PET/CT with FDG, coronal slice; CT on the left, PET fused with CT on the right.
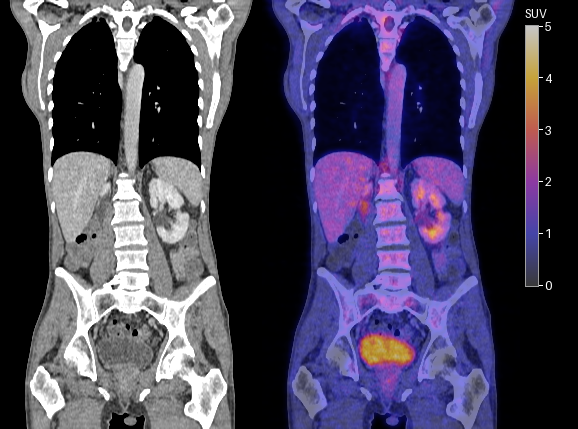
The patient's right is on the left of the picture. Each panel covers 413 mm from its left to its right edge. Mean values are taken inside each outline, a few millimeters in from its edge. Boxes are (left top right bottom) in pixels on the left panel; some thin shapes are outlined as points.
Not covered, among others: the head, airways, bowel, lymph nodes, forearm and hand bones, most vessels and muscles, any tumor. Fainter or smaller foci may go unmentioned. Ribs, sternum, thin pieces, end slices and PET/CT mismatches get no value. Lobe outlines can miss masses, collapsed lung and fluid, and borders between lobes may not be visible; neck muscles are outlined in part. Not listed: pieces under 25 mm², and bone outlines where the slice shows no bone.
The plane lies in the back part of the trunk.
Anatomy and uptake:
Left adrenal gland: (146 170 148 173)
Right adrenal gland: (109 167 112 175)
Urinary bladder: (101 341 149 362); peak SUV 4.5 in this picture
Left kidney: (149 178 183 209) and (156 212 188 243); SUVmean 2.3
Right kidney: (100 184 109 194)
Liver: (52 152 109 243); SUVmean 1.8
Left lower lobe: (139 75 199 168); SUVmean 0.4
Right lower lobe: (52 66 120 162); SUVmean 0.3
Left upper lobe: (134 17 197 91); SUVmean 0.3
Right upper lobe: (53 17 115 87); SUVmean 0.3
Spleen: (153 157 200 205); SUVmean 1.7
Aorta: (123 64 144 173); SUVmean 1.5
Left deep back muscles: (134 0 148 6)
Right deep back muscles: (106 0 121 8); SUVmean 1.1
Left gluteus medius: (195 287 227 362); SUVmean 0.8
Right gluteus medius: (32 279 70 368); SUVmean 0.8
Left gluteus minimus: outline 190,311 194,313 192,331 195,333 195,338 205,356 206,362 199,361 185,329 186,317; SUVmean 0.8
Right gluteus minimus: outline 71,318 74,320 73,329 59,359 45,364 54,357 59,349 60,343 70,331
Left iliopsoas: outline 144,208 166,262 171,289 175,290 182,285 190,285 191,287 189,293 180,299 174,299 169,295 160,293 152,282 151,264 148,258 149,240 146,239 145,233 146,217 143,214; SUVmean 0.8
Right psoas: (90 212 114 284); SUVmean 0.8
Right iliopsoas: (76 277 89 287)
Left ilium and acetabulum: outline 210,275 215,281 214,284 201,293 187,307 184,313 183,329 194,355 192,357 177,357 174,359 171,362 173,373 171,377 162,377 157,381 155,377 157,367 169,338 167,326 163,323 167,302 184,302 193,293 193,290; SUVmean 1.0
Left inferior pubic (ischiopubic) ramus and ischium: (139 388 148 400)
Right ilium and acetabulum: (55 268 95 379); SUVmean 1.0
Right inferior pubic (ischiopubic) ramus and ischium: (99 388 108 400)
Sacrum: (91 285 166 321); SUVmean 1.4
Left clavicle: (181 7 195 16); SUVmean 0.8
Right clavicle: (49 0 67 6)
Left femur: (170 354 225 428); SUVmean 0.5
Right femur: (30 365 63 419) and (65 358 75 364); SUVmean 0.4
Left humerus: (207 2 233 31); SUVmean 0.5
Left scapula: (185 13 222 59) and (206 71 219 126) and (213 0 223 5); SUVmean 0.9
Right scapula: outline 38,21 47,22 51,26 58,22 59,24 55,31 48,34 42,49 39,91 43,108 41,108 38,95 38,73 43,42 and (24 0 42 14); SUVmean 0.8
Vertebrae (parts of 11 levels): (121 2 133 10) and (104 6 150 20) and (115 19 137 38) and (118 39 133 53) and (118 54 131 68) and (120 174 124 175) and (113 180 139 199) and (112 200 142 224) and (114 225 145 246) and (115 249 148 269) and (111 272 148 289); SUVmean 1.8
Right ribs: (79 7 101 23) and (110 22 114 27) and (63 37 70 46) and (54 52 59 61) and (48 71 53 80) and (47 84 51 95) and (48 101 53 111) and (48 118 52 128) and (50 137 53 149) and (48 169 51 181) and (51 202 54 211)
Left ribs: outline 154,9 162,9 163,11 166,11 176,21 170,20 166,16 158,14 157,12 153,12 and (138 22 144 27) and (182 30 190 40) and (191 47 197 55) and (195 64 200 72) and (198 81 202 89) and (198 97 202 110) and (198 116 201 126) and (198 135 201 149) and (201 165 204 177) and (201 200 204 211)
On PET there is increased uptake at (101 339 125 361), (123 352 145 359) and (128 341 140 351), in or next to the urinary bladder (highest among them: peak SUV 4.5 in this picture).
There is a focus of increased uptake in the lower neck or upper chest, near the midline, next to the spine (peak SUV 2.7 in this picture), at (121 17 123 21). At the edge of a vertebra, degenerative change or muscle can take up FDG; infection, inflammation or a tumor can look the same.